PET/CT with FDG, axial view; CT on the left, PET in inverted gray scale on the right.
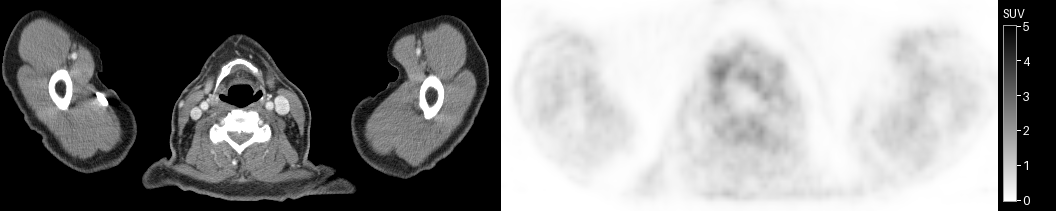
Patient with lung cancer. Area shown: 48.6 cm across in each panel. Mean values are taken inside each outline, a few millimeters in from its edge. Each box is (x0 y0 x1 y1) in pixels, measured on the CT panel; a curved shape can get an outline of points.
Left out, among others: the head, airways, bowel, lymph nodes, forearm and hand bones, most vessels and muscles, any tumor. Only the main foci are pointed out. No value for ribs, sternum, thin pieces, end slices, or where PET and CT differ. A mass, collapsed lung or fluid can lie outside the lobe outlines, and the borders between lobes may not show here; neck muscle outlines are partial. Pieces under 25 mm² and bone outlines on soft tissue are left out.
The slice passes through the middle of the neck.
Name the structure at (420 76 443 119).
Left humerus, mean SUV 0.7.
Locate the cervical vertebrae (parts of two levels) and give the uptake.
At (232 111 250 116) and (211 113 270 152); mean SUV 1.5.
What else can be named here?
Right humerus: (49 69 71 110); mean SUV 0.8